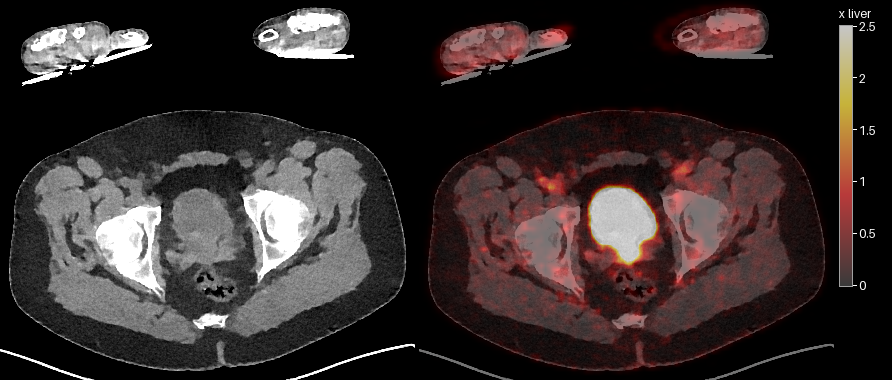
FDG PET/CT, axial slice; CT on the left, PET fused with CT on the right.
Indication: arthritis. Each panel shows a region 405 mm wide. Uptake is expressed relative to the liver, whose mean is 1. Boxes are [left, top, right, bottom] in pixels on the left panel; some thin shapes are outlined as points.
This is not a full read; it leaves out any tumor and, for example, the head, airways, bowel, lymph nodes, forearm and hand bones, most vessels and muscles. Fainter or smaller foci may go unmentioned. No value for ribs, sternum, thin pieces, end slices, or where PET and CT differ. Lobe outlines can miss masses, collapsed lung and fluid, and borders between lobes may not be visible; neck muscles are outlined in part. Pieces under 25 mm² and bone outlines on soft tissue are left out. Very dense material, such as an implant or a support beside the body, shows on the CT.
Pelvis.
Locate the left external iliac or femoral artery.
At [263, 160, 274, 172].
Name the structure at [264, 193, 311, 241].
Left femur, mean uptake 0.1 times the liver's.
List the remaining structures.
Left external iliac or femoral vein: [254, 166, 265, 182]
Left iliopsoas: [266, 157, 304, 190]; mean uptake 0.3 times the liver's
Right iliopsoas: [100, 180, 124, 205]; mean uptake 0.1 times the liver's
Right gluteus minimus: [72, 226, 94, 258]
Left gluteus minimus: [312, 179, 330, 238]; mean uptake 0.2 times the liver's
Left hip bone around the acetabulum: outline 261,190 277,193 268,214 261,215 261,221 273,235 279,238 298,236 300,243 291,257 258,281 262,267 261,238 244,209 242,195; mean uptake 0.4 times the liver's
Left gluteus maximus: [232, 236, 365, 332]; mean uptake 0.2 times the liver's
Left gluteus medius: [323, 191, 350, 247]; mean uptake 0.2 times the liver's
Coccyx or lowest sacrum: [196, 314, 225, 326]
Right external iliac or femoral vein: [129, 180, 142, 195]
Right hip bone around the acetabulum: [115, 205, 162, 292]; mean uptake 0.4 times the liver's
Right gluteus maximus: [52, 263, 191, 341]; mean uptake 0.2 times the liver's
Urinary bladder: [173, 189, 232, 240]; peak over 2.5 x liver, where the scale ends
Right gluteus medius: [41, 202, 79, 264]; mean uptake 0.3 times the liver's
Right external iliac or femoral artery: [120, 177, 130, 187]
Right femur: [95, 215, 143, 264]; mean uptake 0.2 times the liver's
On PET there is increased uptake at [170, 187, 236, 262], in or next to the urinary bladder (peak over 2.5 x liver, where the scale ends). The bladder's area of uptake on PET is larger than its outline on the CT.